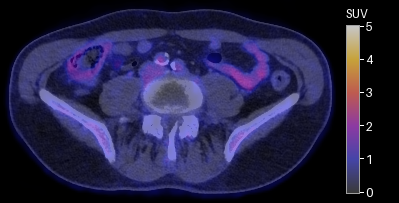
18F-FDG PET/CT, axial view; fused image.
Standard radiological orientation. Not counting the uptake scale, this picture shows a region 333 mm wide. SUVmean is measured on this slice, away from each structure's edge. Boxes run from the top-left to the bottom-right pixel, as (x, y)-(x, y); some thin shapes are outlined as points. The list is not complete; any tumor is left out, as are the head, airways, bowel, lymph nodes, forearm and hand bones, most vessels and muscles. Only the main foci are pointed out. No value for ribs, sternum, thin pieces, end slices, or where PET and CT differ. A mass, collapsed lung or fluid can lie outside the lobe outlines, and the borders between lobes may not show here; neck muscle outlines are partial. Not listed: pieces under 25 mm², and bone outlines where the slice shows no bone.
Level of the iliac crests.
Structures:
- Left common iliac artery: (171, 59)-(184, 70)
- Right common iliac artery: (154, 53)-(168, 65)
- Right common iliac vein: (145, 65)-(153, 72)
- Left deep back muscles: (179, 139)-(221, 180); SUVmean about 0.5
- Right deep back muscles: (118, 133)-(164, 178); SUVmean about 0.5
- Left gluteus medius: outline (279, 117) (282, 117) (283, 121) (275, 130) (251, 146) (241, 148) (249, 135)
- Right gluteus medius: outline (52, 111) (71, 118) (87, 129) (93, 135) (97, 147) (89, 147) (67, 131) (53, 118); SUVmean about 0.6
- Left psoas: (203, 74)-(240, 114); SUVmean about 0.5
- Right psoas: (100, 75)-(139, 114); SUVmean about 0.5
- Right iliacus: (68, 100)-(96, 117)
- Left ilium: outline (294, 94) (298, 94) (296, 101) (247, 134) (228, 161) (225, 147) (232, 132); SUVmean about 1.1
- Right ilium: outline (41, 90) (102, 124) (112, 143) (113, 160) (106, 157) (89, 129) (47, 104) (40, 96); SUVmean about 1.2
- Vertebrae (parts of two levels): (146, 82)-(160, 97) and (184, 82)-(200, 106) and (142, 115)-(159, 131) and (183, 116)-(197, 135) and (148, 121)-(162, 137) and (179, 123)-(192, 137) and (169, 128)-(174, 157); SUVmean about 0.9